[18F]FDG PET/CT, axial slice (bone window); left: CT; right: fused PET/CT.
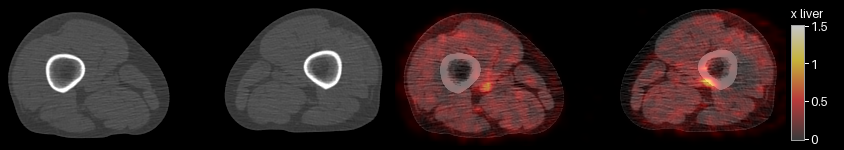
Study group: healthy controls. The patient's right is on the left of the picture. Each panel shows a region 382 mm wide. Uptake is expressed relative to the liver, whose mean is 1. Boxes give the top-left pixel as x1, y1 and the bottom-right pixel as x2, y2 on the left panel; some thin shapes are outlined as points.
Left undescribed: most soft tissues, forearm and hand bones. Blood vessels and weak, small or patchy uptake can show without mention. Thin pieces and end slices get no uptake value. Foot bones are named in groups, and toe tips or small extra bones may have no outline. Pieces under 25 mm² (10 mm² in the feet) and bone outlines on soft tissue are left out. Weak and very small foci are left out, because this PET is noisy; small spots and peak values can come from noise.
Thighs.
Left femur, x1=303 y1=49 x2=342 y2=89, mean uptake 0.2 times the liver's. Right femur x1=45 y1=53 x2=85 y2=93: mean uptake 0.1 times the liver's.